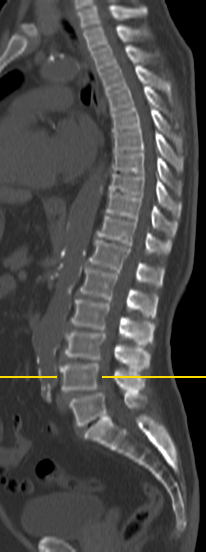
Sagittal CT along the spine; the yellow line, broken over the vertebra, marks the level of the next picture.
The slice is at L4.
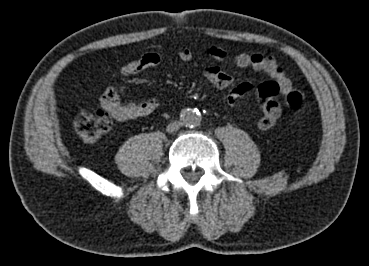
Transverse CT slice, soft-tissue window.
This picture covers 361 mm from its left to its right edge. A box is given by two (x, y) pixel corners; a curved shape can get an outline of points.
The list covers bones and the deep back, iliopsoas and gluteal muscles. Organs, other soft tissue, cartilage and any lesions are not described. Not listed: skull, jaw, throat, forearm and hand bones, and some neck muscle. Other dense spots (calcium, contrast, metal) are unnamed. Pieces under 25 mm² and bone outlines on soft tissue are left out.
[{"structure": "part of L3", "location": "(206, 182)-(211, 189)"}, {"structure": "L4 vertebra", "location": "outline (194, 133) (205, 136) (216, 145) (219, 168) (239, 180) (221, 180) (216, 185) (206, 181) (194, 198) (196, 212) (191, 212) (186, 190) (168, 178) (158, 183) (158, 176) (172, 166) (169, 149) (175, 139)"}, {"structure": "right ilium", "location": "outline (78, 167) (85, 167) (120, 187) (122, 195) (114, 198) (103, 194) (78, 172)"}, {"structure": "left deep back muscles", "location": "(200, 186)-(253, 235)"}, {"structure": "right deep back muscles", "location": "(131, 189)-(188, 237)"}, {"structure": "left psoas", "location": "(217, 127)-(257, 175)"}, {"structure": "right psoas", "location": "(118, 133)-(165, 175)"}]